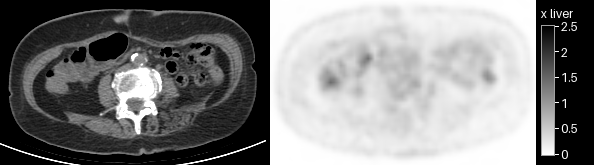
[18F]FDG PET/CT, axial view; CT on the left, PET in inverted gray scale on the right.
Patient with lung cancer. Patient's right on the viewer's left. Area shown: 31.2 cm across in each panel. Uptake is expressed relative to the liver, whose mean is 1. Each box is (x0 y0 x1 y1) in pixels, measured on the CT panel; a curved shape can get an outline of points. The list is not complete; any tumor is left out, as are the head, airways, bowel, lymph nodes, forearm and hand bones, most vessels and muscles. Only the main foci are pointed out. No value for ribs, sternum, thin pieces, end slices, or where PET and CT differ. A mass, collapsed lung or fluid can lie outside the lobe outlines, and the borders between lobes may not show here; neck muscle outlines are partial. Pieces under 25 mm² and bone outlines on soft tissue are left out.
Abdominal level.
On this slice:
Aorta: (131 53 145 65)
Left deep back muscles: (143 112 187 136); mean uptake 0.2 times the liver's
Right deep back muscles: (88 119 133 138); mean uptake 0.3 times the liver's
Left psoas: (164 76 177 98)
Right psoas: (98 76 113 106); mean uptake 0.3 times the liver's
Vertebrae (parts of two levels): (110 71 156 118) and outline 145,108 148,108 150,112 140,119 138,133 135,129 134,121 129,117 122,117 122,113 128,111 137,116